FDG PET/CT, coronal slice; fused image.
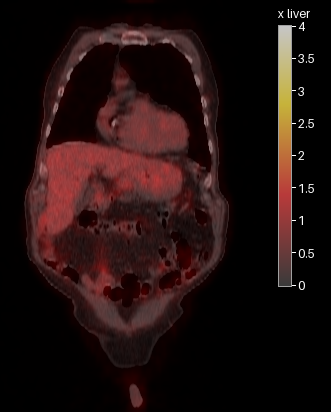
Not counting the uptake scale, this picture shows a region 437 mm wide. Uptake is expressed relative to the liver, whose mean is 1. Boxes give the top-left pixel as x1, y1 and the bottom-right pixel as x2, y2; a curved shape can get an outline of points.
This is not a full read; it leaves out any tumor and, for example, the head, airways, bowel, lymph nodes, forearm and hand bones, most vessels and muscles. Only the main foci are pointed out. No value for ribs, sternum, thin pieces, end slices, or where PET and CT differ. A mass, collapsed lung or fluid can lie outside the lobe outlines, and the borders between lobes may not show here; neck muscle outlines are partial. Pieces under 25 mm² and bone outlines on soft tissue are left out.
The plane lies in the front part of the trunk.
Outlined structures:
- Gallbladder: x1=74 y1=194 x2=91 y2=214
- Liver: x1=45 y1=144 x2=148 y2=233; here 1.0 times the whole liver's mean
- Lower lobe of the left lung: x1=196 y1=159 x2=209 y2=168
- Middle lobe of the right lung: x1=47 y1=94 x2=106 y2=146; about 0.1 x liver
- Upper lobe of the left lung: x1=120 y1=44 x2=209 y2=161; about 0.1 x liver
- Upper lobe of the right lung: x1=65 y1=44 x2=116 y2=96; about 0.1 x liver
- Pancreas: x1=121 y1=194 x2=137 y2=202
- Stomach with its contents: x1=119 y1=162 x2=181 y2=202 and x1=104 y1=203 x2=108 y2=208; about 0.9 x liver
- Heart muscle: x1=154 y1=112 x2=189 y2=152
- Right atrium: x1=98 y1=106 x2=111 y2=136
- Left ventricle: x1=165 y1=122 x2=184 y2=146; about 0.7 x liver
- Right ventricle: x1=119 y1=100 x2=167 y2=155; about 0.6 x liver
- Aorta: x1=122 y1=81 x2=125 y2=83
- Portal or splenic vein: x1=97 y1=165 x2=102 y2=168
- Sternum: x1=121 y1=31 x2=146 y2=43
- Right ribs: x1=80 y1=53 x2=85 y2=61 and x1=67 y1=69 x2=71 y2=80 and x1=59 y1=87 x2=63 y2=96 and x1=53 y1=103 x2=57 y2=114 and x1=46 y1=125 x2=50 y2=136 and x1=40 y1=162 x2=44 y2=171
- Left ribs: x1=165 y1=41 x2=174 y2=46 and x1=186 y1=56 x2=191 y2=61 and x1=195 y1=75 x2=199 y2=83 and x1=201 y1=97 x2=205 y2=108 and x1=204 y1=115 x2=208 y2=127 and x1=209 y1=140 x2=211 y2=152 and x1=206 y1=175 x2=211 y2=183